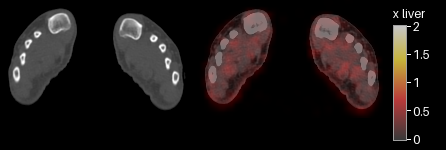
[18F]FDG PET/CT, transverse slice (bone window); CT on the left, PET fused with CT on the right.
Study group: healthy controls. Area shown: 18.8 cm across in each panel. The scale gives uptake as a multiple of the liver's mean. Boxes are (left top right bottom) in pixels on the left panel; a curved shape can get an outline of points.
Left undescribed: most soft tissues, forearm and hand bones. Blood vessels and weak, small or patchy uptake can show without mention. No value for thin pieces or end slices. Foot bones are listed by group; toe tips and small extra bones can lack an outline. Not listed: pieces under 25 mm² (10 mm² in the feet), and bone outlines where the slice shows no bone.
Ankle or foot level.
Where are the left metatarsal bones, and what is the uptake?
At (119 17 141 40) and (149 34 171 70) and (171 70 178 85); mean uptake 0.1 times the liver's.
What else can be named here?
Right metatarsal bones: (48 12 70 34) and outline 36,30 40,30 41,34 32,41 26,50 25,61 20,68 19,80 15,82 13,69 19,63 25,41; mean uptake 0.1 times the liver's